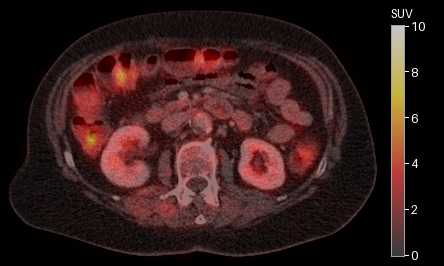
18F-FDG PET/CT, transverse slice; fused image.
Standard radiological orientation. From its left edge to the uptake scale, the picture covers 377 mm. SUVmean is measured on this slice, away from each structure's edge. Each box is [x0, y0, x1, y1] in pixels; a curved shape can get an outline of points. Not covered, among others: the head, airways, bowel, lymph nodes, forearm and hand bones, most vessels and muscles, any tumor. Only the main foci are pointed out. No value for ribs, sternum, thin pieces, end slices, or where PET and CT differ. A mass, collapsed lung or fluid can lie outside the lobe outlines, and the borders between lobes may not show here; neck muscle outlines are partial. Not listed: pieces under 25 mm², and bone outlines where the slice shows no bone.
Abdominal level.
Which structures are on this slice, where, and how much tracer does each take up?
Outlined structures:
Left kidney: [238, 137, 285, 189]; SUVmean 2.6
Right kidney: [101, 125, 149, 186]; SUVmean 2.6
Pancreas: [165, 101, 188, 109]
Aorta: [193, 111, 211, 129]; SUVmean 1.9
Inferior vena cava: [161, 113, 184, 130]; SUVmean 1.6
Left deep back muscles: [207, 194, 263, 226]; SUVmean 0.9
Right deep back muscles: [127, 199, 194, 226]; SUVmean 1.6
Left psoas: [221, 151, 232, 181]
Right psoas: [158, 153, 171, 183]; SUVmean 1.2
Vertebrae (parts of two levels): [161, 140, 220, 204] and [205, 196, 211, 201] and [185, 198, 191, 204] and [196, 216, 203, 223]; SUVmean 1.8
Right rib: [64, 153, 74, 166]
Left ribs: [318, 156, 326, 173] and [278, 194, 286, 200]
Further areas of uptake in the abdomen or pelvis: [116, 68, 132, 85] and [85, 129, 97, 147]; brightest of these: peak SUV 6.5 in this picture.